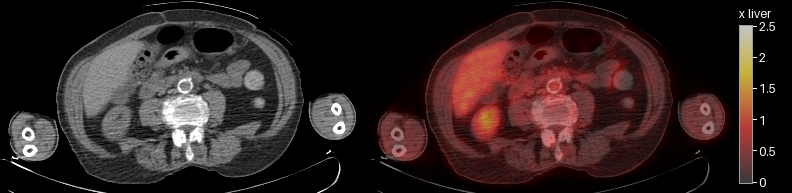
FDG PET/CT, transverse slice; left: CT; right: fused PET/CT.
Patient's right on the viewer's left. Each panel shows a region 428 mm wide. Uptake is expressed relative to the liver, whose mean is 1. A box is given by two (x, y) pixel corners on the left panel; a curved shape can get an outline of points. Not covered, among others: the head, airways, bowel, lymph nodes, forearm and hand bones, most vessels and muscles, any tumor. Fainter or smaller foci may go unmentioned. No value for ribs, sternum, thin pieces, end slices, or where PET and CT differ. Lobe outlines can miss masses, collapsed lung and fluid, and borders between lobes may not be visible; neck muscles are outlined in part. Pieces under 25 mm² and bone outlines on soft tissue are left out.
Abdominal level.
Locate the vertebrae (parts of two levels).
At (164, 96)-(207, 144) and (190, 132)-(198, 140) and (177, 133)-(185, 145) and (186, 146)-(192, 159).
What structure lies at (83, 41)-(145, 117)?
Liver, mean uptake on this slice 1.0 times the whole liver's mean.
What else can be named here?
Right psoas: (139, 99)-(160, 128); mean uptake 0.5 times the liver's
Left psoas: (205, 91)-(224, 123); mean uptake 0.3 times the liver's
Aorta: (176, 78)-(192, 93)
Right deep back muscles: (137, 145)-(183, 171); mean uptake 0.3 times the liver's
Pancreas: (152, 73)-(161, 82)
Left deep back muscles: (195, 136)-(238, 164); mean uptake 0.3 times the liver's
Right kidney: (102, 105)-(132, 139); mean uptake 1.2 times the liver's